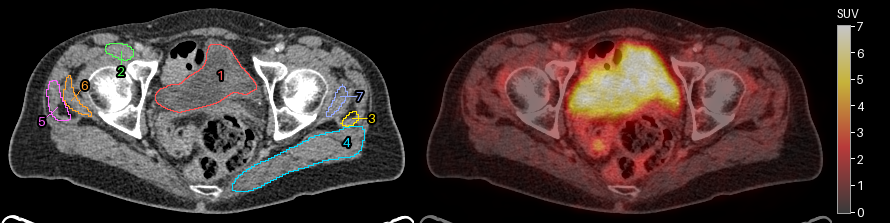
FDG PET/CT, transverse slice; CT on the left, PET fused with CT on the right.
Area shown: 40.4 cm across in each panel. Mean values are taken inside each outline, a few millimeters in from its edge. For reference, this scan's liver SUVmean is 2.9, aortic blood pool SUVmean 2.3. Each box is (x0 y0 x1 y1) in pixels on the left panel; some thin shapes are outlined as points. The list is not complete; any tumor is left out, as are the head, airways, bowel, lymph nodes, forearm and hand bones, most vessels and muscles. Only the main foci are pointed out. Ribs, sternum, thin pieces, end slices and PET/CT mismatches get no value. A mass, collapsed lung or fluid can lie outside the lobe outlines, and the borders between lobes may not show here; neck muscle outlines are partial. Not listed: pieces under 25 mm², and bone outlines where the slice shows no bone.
The slice passes through the pelvis.
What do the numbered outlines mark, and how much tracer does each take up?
1: urinary bladder, peak over SUV 7, where the scale ends
2: right iliopsoas, SUVmean about 1.0
3: left gluteus medius
4: left gluteus maximus, SUVmean about 0.8
5: right gluteus medius, SUVmean about 1.0
6: right gluteus minimus
7: left gluteus minimus
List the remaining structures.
Left femoral artery: (275 43 284 51)
Right femoral artery: (134 43 142 50)
Left femoral vein: (266 49 274 59)
Right femoral vein: (142 47 148 56)
Right gluteus maximus: outline 57,124 102,132 162,164 181,181 181,193 171,193 113,163 61,150 52,139; SUVmean about 0.8
Left iliopsoas: (283 44 314 65); SUVmean about 1.1
Left hip bone around the acetabulum: outline 252,57 284,64 287,73 277,81 274,91 283,104 285,101 314,114 311,122 290,136 274,139 275,120 268,89 255,70; SUVmean about 1.0
Right ilium, acetabulum and superior pubic ramus: (100 60 157 137); SUVmean about 1.0
Sacrum: (191 186 221 194)
Left femur: (283 68 327 114); SUVmean about 0.6
Right femur: (86 66 132 112); SUVmean about 0.7